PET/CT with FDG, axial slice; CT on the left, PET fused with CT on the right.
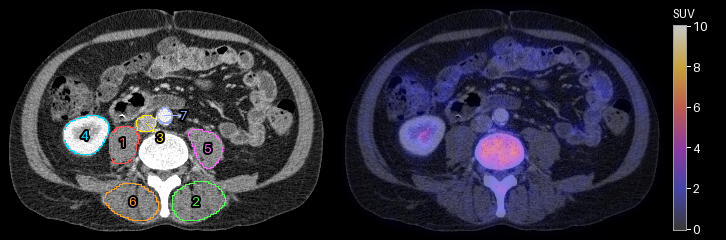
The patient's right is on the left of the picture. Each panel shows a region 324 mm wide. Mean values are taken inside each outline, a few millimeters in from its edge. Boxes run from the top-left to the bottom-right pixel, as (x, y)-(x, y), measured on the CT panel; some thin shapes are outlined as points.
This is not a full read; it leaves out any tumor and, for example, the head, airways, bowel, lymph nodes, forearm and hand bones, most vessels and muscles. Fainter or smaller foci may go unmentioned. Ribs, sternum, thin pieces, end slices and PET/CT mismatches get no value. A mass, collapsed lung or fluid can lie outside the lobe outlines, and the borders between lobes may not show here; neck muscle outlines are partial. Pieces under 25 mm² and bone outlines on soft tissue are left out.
Abdomen.
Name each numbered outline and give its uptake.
1: right psoas, SUVmean about 0.7
2: left deep back muscles, SUVmean about 0.7
3: inferior vena cava, SUVmean about 1.1
4: right kidney, SUVmean about 2.1
5: left psoas, SUVmean about 0.6
6: right deep back muscles, SUVmean about 0.7
7: aorta
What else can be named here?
Vertebra: (139, 134)-(187, 170) and (148, 175)-(179, 216); SUVmean about 4.4